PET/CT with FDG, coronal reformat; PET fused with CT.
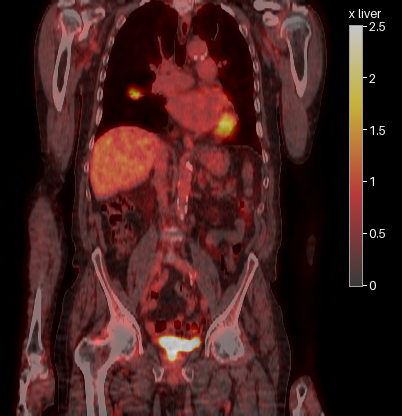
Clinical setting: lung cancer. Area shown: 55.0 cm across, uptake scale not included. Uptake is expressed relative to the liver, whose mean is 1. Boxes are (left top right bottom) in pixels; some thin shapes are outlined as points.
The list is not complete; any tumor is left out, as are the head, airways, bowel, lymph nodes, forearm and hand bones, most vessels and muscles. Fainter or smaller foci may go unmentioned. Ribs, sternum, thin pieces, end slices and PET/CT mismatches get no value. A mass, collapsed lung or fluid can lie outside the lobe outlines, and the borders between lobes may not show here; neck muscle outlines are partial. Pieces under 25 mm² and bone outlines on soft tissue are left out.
The plane lies in the middle of the trunk.
Outlined structures:
Left adrenal gland: (198 169 204 190)
Urinary bladder: (153 338 193 349); peak above 2.5 times the liver's mean, the top of the scale
Liver: (89 125 160 199); mean uptake on this slice 1.0 times the whole liver's mean
Left lower lobe: (228 116 261 152); mean uptake 0.2 times the liver's
Right lower lobe: (95 97 166 140); mean uptake 0.2 times the liver's
Right middle lobe: (104 81 160 105)
Left upper lobe: (193 6 254 124); mean uptake 0.2 times the liver's
Right upper lobe: (104 0 177 90); mean uptake 0.2 times the liver's
Pancreas: (213 185 235 199); mean uptake 0.4 times the liver's
Spleen: (241 160 252 196)
Stomach: (198 147 229 177); mean uptake 0.7 times the liver's
Myocardium: (213 113 235 137); mean uptake 1.7 times the liver's
Left atrium: (169 94 220 130); mean uptake 0.7 times the liver's
Left ventricle: (215 119 218 124)
Aorta: (178 156 190 212) and (189 41 207 55); mean uptake 0.8 times the liver's
Left iliac artery: (183 260 194 277)
Left iliac vein: (173 256 187 274) and (200 300 207 312)
Right iliac vein: (149 250 161 281) and (140 288 146 306)
Inferior vena cava: (154 144 167 212)
Portal and splenic vein: (210 181 218 187)
Pulmonary artery: (156 69 191 90) and (197 63 214 80); mean uptake 0.7 times the liver's
Left gluteus medius: (253 269 270 334); mean uptake 0.3 times the liver's
Right gluteus medius: (70 266 94 343); mean uptake 0.3 times the liver's
Left gluteus minimus: (242 288 258 340); mean uptake 0.3 times the liver's
Right gluteus minimus: (87 278 107 337); mean uptake 0.3 times the liver's
Left iliopsoas: (192 247 245 318) and (234 363 245 381); mean uptake 0.2 times the liver's
Right iliopsoas: (107 228 154 312); mean uptake 0.3 times the liver's
Left ilium and acetabulum: outline 249,253 254,253 257,265 246,288 240,312 237,316 239,334 236,337 233,334 223,334 218,340 213,341 208,356 205,356 206,335 213,322 228,309 238,291 241,290 247,271; mean uptake 0.4 times the liver's
Left inferior pubic (ischiopubic) ramus: (181 366 193 381)
Right ilium and acetabulum: outline 96,247 98,247 100,253 102,271 110,290 113,291 121,306 124,307 127,313 130,313 138,325 142,352 139,352 138,344 135,343 132,337 128,337 124,331 117,331 116,334 112,334 109,331 108,325 111,318 109,303 92,262 92,253; mean uptake 0.5 times the liver's
Right pubic bone: (153 366 163 381)
Left clavicle: (255 0 289 8)
Left femur: (211 332 244 362); mean uptake 0.1 times the liver's
Right femur: (75 328 135 415); mean uptake 0.3 times the liver's
Left humerus: (279 16 310 96); mean uptake 0.2 times the liver's
Right humerus: (53 9 81 112); mean uptake 0.2 times the liver's
Left scapula: (263 9 280 27) and (293 3 306 18); mean uptake 0.3 times the liver's
Right scapula: (78 6 104 40) and (59 0 74 8); mean uptake 0.3 times the liver's
Vertebrae (parts of four levels): (173 0 193 8) and (177 9 186 15) and (169 228 174 230) and (169 235 175 240)
Right ribs: (140 0 149 5) and (117 19 124 27) and (109 38 113 46) and (103 56 108 65) and (100 72 105 80) and (98 88 102 99) and (96 109 101 124) and (89 138 94 149) and (84 163 87 171) and (86 191 90 199)
Left ribs: (222 3 233 15) and (239 25 246 37) and (249 47 254 55) and (253 63 257 71) and (254 81 258 90) and (255 100 259 112) and (256 122 262 137) and (263 150 267 162) and (263 178 267 187)
On PET there is increased uptake at (160 338 199 359), in or next to the urinary bladder (peak above 2.5 times the liver's mean, the top of the scale).
Focal uptake in the right lung field, in or next to the right middle lobe, at (129 91 138 96): peak uptake 1.9 times the liver's mean.